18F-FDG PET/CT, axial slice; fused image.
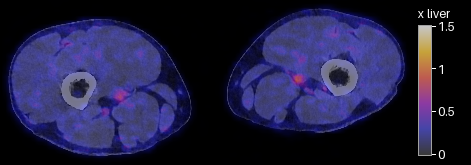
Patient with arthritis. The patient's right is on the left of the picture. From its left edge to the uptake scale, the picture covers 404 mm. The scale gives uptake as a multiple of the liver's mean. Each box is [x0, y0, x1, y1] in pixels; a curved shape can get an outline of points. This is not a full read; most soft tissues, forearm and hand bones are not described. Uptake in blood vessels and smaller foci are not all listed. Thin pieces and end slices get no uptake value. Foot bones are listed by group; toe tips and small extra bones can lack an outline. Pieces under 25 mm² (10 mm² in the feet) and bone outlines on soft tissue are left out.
Thighs.
The left femur is at [321, 58, 357, 96], about 0.1 x liver. Right femur, [60, 70, 96, 109], about 0.1 x liver.